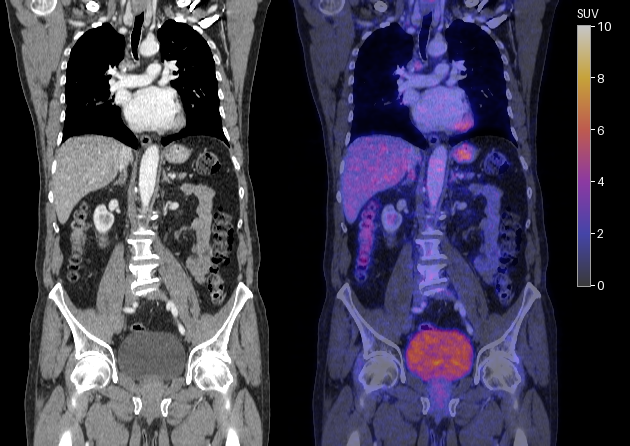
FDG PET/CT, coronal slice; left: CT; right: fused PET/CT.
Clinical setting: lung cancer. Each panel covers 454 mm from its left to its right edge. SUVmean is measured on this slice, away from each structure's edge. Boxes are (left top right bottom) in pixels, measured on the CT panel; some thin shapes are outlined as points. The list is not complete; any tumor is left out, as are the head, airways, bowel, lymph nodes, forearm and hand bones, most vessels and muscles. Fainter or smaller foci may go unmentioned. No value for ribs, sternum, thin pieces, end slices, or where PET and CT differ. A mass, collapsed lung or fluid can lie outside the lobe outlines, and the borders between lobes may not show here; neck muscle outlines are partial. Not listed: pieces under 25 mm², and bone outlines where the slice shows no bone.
The plane lies in the middle of the trunk.
Left adrenal: (162 171 170 183). The right adrenal is at (113 169 125 185). Bladder, (118 334 184 379), SUV up to 7.3 here. Right kidney (92 204 112 235) and (99 238 105 246): mean SUV 2.5, similar to the liver. Liver, (52 137 122 224), mean SUV 2.9 away from the focus. The lower lobe of the left lung is at outline 200,120 218,124 227,145 220,138 209,136 208,134 190,134 163,145 162,139 175,135 186,126, mean SUV 0.3, well below the liver. The lower lobe of the right lung is at (62 109 136 149), mean SUV 0.5, well below the liver. Middle lobe of the right lung, (64 88 117 126), mean SUV 0.8, well below the liver. Upper lobe of the left lung, (158 19 220 125), mean SUV 0.6, well below the liver. The upper lobe of the right lung is at (65 24 124 96), mean SUV 0.5, well below the liver. Pancreas: (178 172 185 179). The stomach with its contents is at (165 144 189 164), mean SUV 4.0, above the liver. Left lobe of the thyroid at (144 0 151 25). The right lobe of the thyroid is at (123 2 132 25), mean SUV 1.9, below the liver. The heart muscle is at (170 107 184 130), mean SUV 4.0, above the liver. Left atrium, (125 86 175 128), mean SUV 2.3, below the liver. The aorta is at (139 144 159 205) and (140 41 157 55), mean SUV 2.5, similar to the liver. Left iliac artery: (169 302 177 318) and (177 320 184 333). Right iliac artery at (125 307 130 310). Left iliac vein, (148 289 166 301) and (185 334 189 340), mean SUV 2.3, below the liver. The right common iliac vein is at (125 290 135 304), mean SUV 1.8, below the liver. Right iliac vein (115 315 123 333): mean SUV 1.4, below the liver. IVC (119 146 130 171) and (134 129 138 130): mean SUV 2.2, below the liver. Portal or splenic vein at (171 174 175 179). Pulmonary artery, (113 64 161 89), mean SUV 1.9, below the liver. Left gluteus medius, (240 300 257 364), mean SUV 0.7. The right gluteus medius is at (40 302 58 364), mean SUV 0.8. The left gluteus minimus is at (229 319 245 370), mean SUV 0.9. Right gluteus minimus (58 315 71 361): mean SUV 0.9. Left iliopsoas muscle outline 160,242 168,249 187,277 200,315 217,311 234,292 234,301 227,318 220,324 218,329 200,342 192,342 178,314 176,305 166,288 162,274 162,255 158,248 and (217 401 225 415): mean SUV 0.8. The right iliopsoas muscle is at (66 245 124 340) and (75 401 84 415), mean SUV 0.8. Left iliac bone and acetabulum, outline 239,281 245,285 251,295 246,298 232,320 225,345 229,361 221,363 216,359 208,359 191,371 189,383 186,383 188,358 191,350 215,334 228,318 233,308 235,290, mean SUV 0.9. Left ischiopubic ramus (160 397 171 417): mean SUV 1.1. The right iliac bone and acetabulum are at outline 56,283 60,283 65,304 74,318 88,332 104,341 110,347 114,358 115,383 111,371 109,372 103,364 98,361 80,361 75,357 75,341 68,320 49,295, mean SUV 1.0. Right ischiopubic ramus at (132 397 140 413). Left clavicle at (185 0 189 5). Right clavicle, (87 0 98 12), mean SUV 0.7. Left femur (194 356 232 409) and (225 427 239 445): mean SUV 0.6. Right femur, (71 356 109 406) and (58 431 70 445), mean SUV 0.6. The right humerus is at (31 0 56 14), mean SUV 0.7. Vertebrae (parts of four levels) (137 216 145 218) and (151 216 157 218) and (133 223 154 233) and (127 240 157 259) and (129 264 157 288) and (135 289 154 295): mean SUV 2.1. The right ribs are at (92 22 100 27) and (74 32 82 38) and (64 49 69 53) and (61 62 65 68) and (60 75 65 83) and (60 94 64 102) and (60 111 64 121) and (57 133 61 145) and (52 161 55 171) and (49 191 51 201) and (54 223 57 231). Left ribs at (176 15 182 21) and (193 26 201 33) and (207 41 215 48) and (213 54 218 63) and (216 71 220 80) and (218 88 222 98) and (219 107 223 117) and (222 127 228 140) and (232 157 238 170) and (239 187 242 196) and (237 219 241 226).
There is a focus of increased uptake over the liver (SUV up to 4.6 here), at (96 174 98 177).